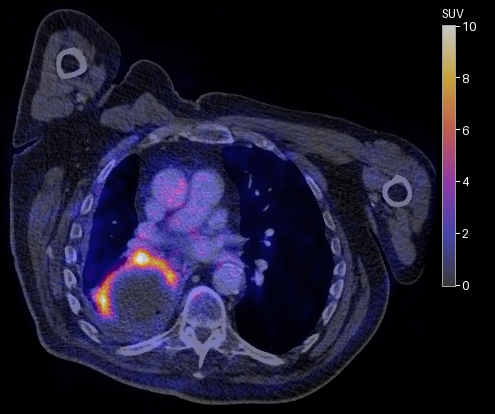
PET/CT with FDG, axial view; PET fused with CT.
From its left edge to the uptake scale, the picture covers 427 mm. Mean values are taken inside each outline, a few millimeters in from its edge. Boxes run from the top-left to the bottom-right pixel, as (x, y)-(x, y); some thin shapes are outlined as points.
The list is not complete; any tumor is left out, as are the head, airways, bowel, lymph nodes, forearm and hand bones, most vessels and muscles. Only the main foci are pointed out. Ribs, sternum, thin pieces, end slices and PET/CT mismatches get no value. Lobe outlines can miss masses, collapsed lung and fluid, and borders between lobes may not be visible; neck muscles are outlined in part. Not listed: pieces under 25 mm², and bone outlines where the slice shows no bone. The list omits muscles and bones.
Chest.
Structures:
- Left lower lobe: (236, 250)-(332, 352); SUVmean about 0.3
- Right lower lobe: (97, 257)-(115, 264) and (83, 278)-(92, 286)
- Left upper lobe: (223, 147)-(329, 263); SUVmean about 0.7
- Right upper lobe: (92, 154)-(138, 263); SUVmean about 0.8
- Left atrium: (179, 225)-(216, 258); SUVmean about 2.3
- Aorta: (151, 170)-(185, 207) and (213, 264)-(242, 295); SUVmean about 2.4
- Pulmonary artery: (169, 171)-(221, 227); SUVmean about 2.2
A focus of increased uptake lies in the chest, right of the midline, at (123, 248)-(176, 285); peak over SUV 10, where the scale ends. A focus of increased uptake lies in the chest, right of the midline, at (95, 272)-(115, 315); peak over SUV 10, where the scale ends.